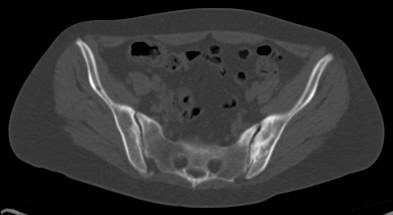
CT, axial slice, bone window.
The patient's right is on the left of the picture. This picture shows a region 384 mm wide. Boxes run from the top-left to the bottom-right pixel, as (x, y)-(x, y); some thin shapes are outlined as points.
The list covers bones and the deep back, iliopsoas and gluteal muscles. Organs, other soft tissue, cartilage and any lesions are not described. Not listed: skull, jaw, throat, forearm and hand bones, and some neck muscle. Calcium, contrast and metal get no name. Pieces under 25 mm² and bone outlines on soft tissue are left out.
Pelvis.
Labeled structures:
Left iliac bone: outline (328, 54) (331, 59) (319, 75) (315, 93) (285, 124) (264, 168) (248, 179) (251, 143) (260, 129) (260, 121) (295, 103) (320, 58)
Right iliac bone: outline (78, 38) (90, 47) (105, 91) (138, 114) (134, 119) (141, 135) (147, 173) (140, 173) (129, 162) (111, 109) (89, 83) (85, 58) (75, 43)
Sacrum: (139, 114)-(254, 186)
Right paraspinal muscles: (163, 174)-(188, 185)
Left gluteus maximus: outline (316, 138) (322, 140) (318, 150) (279, 173) (263, 177) (275, 161)
Right gluteus maximus: outline (68, 123) (90, 130) (121, 155) (131, 170) (123, 170) (101, 154) (74, 142) (65, 133) (65, 124)
Left gluteus medius: outline (339, 74) (344, 77) (347, 97) (335, 123) (305, 137) (282, 153) (275, 153) (286, 130) (328, 99) (334, 78)
Right gluteus medius: outline (60, 58) (68, 58) (77, 89) (110, 118) (121, 138) (119, 145) (106, 139) (88, 123) (71, 119) (58, 111) (54, 75)
Left gluteus minimus: outline (328, 64) (336, 67) (336, 76) (327, 93) (315, 108) (297, 117) (316, 93) (320, 75)
Right gluteus minimus: outline (74, 49) (81, 55) (88, 83) (104, 106) (88, 96) (78, 83) (71, 59)
Left iliopsoas muscle: (255, 54)-(319, 111)
Right iliopsoas muscle: (97, 57)-(150, 103)